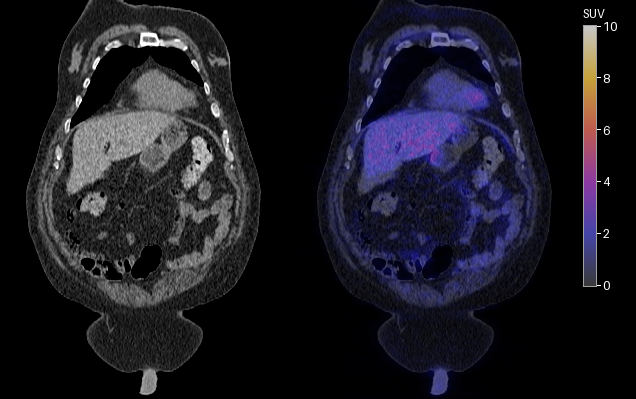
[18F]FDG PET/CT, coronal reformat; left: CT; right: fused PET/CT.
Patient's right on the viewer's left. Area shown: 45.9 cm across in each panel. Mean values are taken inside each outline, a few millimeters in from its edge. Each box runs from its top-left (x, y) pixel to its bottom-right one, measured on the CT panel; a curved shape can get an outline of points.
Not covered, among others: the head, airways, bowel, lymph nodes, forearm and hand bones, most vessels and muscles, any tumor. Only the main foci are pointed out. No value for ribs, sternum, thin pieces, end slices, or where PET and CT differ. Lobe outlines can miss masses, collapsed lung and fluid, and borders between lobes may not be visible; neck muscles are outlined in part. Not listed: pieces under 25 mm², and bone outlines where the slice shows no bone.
The plane lies in the front part of the trunk.
Liver (66, 111) to (174, 194): SUVmean about 2.2. The right middle lobe is at outline (135, 60) (143, 61) (139, 65) (129, 67) (125, 76) (113, 88) (111, 96) (105, 102) (102, 102) (90, 115) (81, 119) (78, 123) (70, 125) (73, 116) (79, 110) (82, 99) (86, 95) (93, 73) (105, 67) (119, 66), SUVmean about 0.3, well below the liver. Left upper lobe, (151, 47) to (201, 85), SUVmean about 0.3, well below the liver. Right upper lobe, (96, 47) to (148, 70), SUVmean about 0.2, well below the liver. Stomach, (138, 120) to (186, 169), SUVmean about 1.2, below the liver. Myocardium at (187, 96) to (194, 104). Right ventricle, (134, 69) to (187, 111), SUVmean about 1.6, below the liver. The sternum is at (140, 32) to (159, 46). The right ribs are at (105, 47) to (107, 50) and (93, 58) to (98, 68) and (83, 79) to (89, 87) and (76, 97) to (80, 106) and (65, 120) to (69, 130). Left ribs at (191, 60) to (198, 70) and (204, 82) to (208, 93) and (211, 103) to (218, 115).